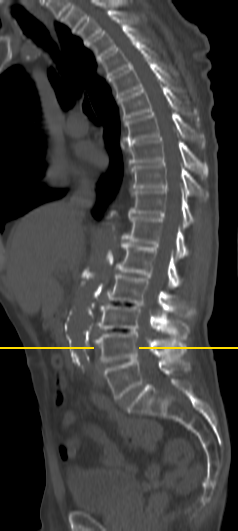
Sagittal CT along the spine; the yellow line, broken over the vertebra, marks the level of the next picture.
The line crosses the L4 vertebral body.
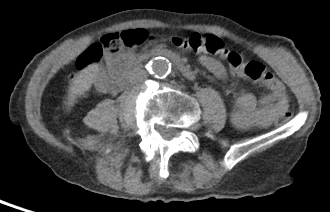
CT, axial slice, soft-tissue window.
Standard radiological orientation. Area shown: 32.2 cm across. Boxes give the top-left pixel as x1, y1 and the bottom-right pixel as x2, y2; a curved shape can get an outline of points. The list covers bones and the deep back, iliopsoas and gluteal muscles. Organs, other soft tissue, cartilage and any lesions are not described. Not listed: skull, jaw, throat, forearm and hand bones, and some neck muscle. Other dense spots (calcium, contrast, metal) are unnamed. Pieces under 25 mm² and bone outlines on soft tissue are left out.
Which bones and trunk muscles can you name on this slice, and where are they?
[{"structure": "part of L3", "location": "x1=147 y1=142 x2=157 y2=159"}, {"structure": "L4", "location": "x1=137 y1=83 x2=198 y2=177"}, {"structure": "part of L5", "location": "x1=183 y1=132 x2=198 y2=147"}, {"structure": "left iliac bone", "location": "outline 304,111 307,116 303,124 291,134 252,150 231,168 225,168 223,161 232,146 272,132"}, {"structure": "left paraspinal muscles", "location": "x1=172 y1=155 x2=218 y2=190"}, {"structure": "right paraspinal muscles", "location": "x1=96 y1=148 x2=155 y2=192"}, {"structure": "left psoas muscle", "location": "x1=198 y1=90 x2=224 y2=128"}, {"structure": "right psoas muscle", "location": "x1=85 y1=99 x2=121 y2=131"}]